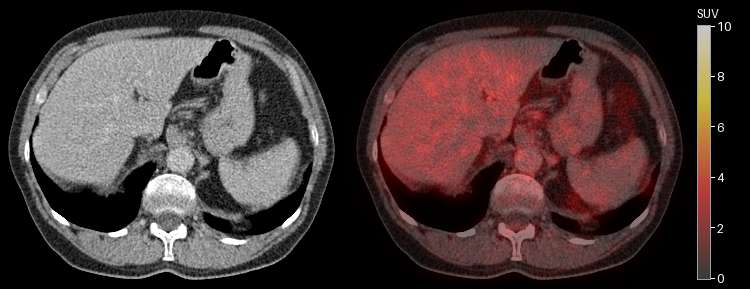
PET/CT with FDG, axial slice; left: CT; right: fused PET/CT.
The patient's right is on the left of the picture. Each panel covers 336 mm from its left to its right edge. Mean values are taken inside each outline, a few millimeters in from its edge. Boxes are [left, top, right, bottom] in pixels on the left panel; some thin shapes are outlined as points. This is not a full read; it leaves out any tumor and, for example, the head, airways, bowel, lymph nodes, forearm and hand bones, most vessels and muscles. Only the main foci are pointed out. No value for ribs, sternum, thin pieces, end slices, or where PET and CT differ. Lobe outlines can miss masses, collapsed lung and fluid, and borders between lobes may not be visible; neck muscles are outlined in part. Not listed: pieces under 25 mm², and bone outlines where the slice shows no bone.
Abdomen.
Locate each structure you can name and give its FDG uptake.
Anatomy and uptake:
- Liver: [36, 37, 213, 186]; SUVmean 2.3
- Spleen: [218, 141, 297, 205]; SUVmean 1.6, below the liver
- Stomach: [191, 37, 253, 153]; SUVmean 1.3, below the liver
- Aorta: [167, 147, 193, 172]; SUVmean 2.1, similar to the liver
- Inferior vena cava: [130, 124, 150, 136]
- Left deep back muscles: [174, 236, 255, 266]; SUVmean 0.9
- Right deep back muscles: [80, 234, 161, 261]; SUVmean 0.9
- Vertebrae (parts of two levels): [147, 174, 195, 198] and [150, 222, 156, 233] and [179, 224, 186, 237] and [154, 230, 183, 260]; SUVmean 1.8
- Right ribs: [25, 141, 29, 160] and [51, 210, 67, 223] and [108, 230, 127, 237]
- Left ribs: [311, 127, 317, 141] and [284, 208, 300, 226] and [221, 239, 246, 243]